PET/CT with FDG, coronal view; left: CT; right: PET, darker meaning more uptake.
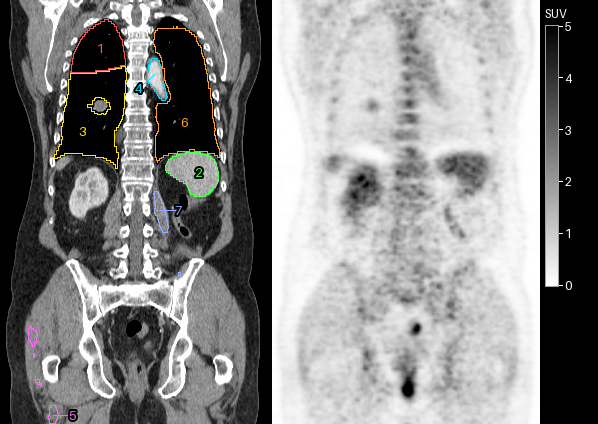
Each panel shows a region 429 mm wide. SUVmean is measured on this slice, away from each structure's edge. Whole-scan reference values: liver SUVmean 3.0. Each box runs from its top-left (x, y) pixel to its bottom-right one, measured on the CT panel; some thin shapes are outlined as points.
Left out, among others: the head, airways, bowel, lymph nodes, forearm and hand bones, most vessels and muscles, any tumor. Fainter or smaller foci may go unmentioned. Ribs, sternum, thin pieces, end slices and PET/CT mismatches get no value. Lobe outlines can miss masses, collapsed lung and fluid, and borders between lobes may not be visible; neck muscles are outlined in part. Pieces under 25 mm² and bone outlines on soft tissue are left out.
The plane lies in the back part of the trunk.
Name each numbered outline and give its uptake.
1: right upper lobe, SUVmean 0.7, well below the liver
2: spleen, SUVmean 2.8, similar to the liver
3: right lower lobe, SUVmean 0.6, well below the liver
4: aorta, SUVmean 2.1, below the liver
5: right gluteus maximus, SUVmean 1.0
6: left lower lobe, SUVmean 0.6, well below the liver
7: left iliopsoas, SUVmean 1.3
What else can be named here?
Right kidney: (68, 167) to (108, 217); SUVmean 3.3, similar to the liver
Liver: (56, 158) to (71, 170)
Left upper lobe: (156, 17) to (183, 29)
Left gluteus maximus: (235, 319) to (241, 359) and (216, 407) to (222, 421)
Left gluteus medius: (190, 265) to (238, 352); SUVmean 0.9
Right gluteus medius: (30, 265) to (76, 354); SUVmean 0.9
Left gluteus minimus: (195, 336) to (206, 344)
Right psoas: (105, 188) to (119, 245); SUVmean 1.2
Right iliacus: (82, 266) to (91, 279)
Left hip bone: outline (194, 257) (203, 259) (203, 264) (200, 266) (186, 296) (186, 333) (191, 340) (191, 352) (183, 362) (184, 380) (180, 389) (175, 395) (162, 399) (158, 388) (168, 378) (169, 355) (180, 327) (170, 316) (174, 283) (183, 277) (190, 265) (190, 261); SUVmean 1.9
Right ilium and ischium: outline (68, 259) (76, 261) (86, 282) (92, 287) (95, 285) (95, 290) (97, 291) (100, 316) (91, 325) (91, 331) (99, 347) (102, 374) (114, 388) (112, 397) (103, 397) (89, 384) (89, 375) (87, 374) (89, 364) (82, 357) (78, 348) (78, 343) (84, 331) (82, 327) (82, 300) (70, 270) (65, 264); SUVmean 1.7
Sacrum: (99, 280) to (172, 314); SUVmean 1.8
Left femur: (214, 355) to (231, 384); SUVmean 0.7
Right femur: (42, 355) to (58, 382); SUVmean 0.6
Right humerus: (39, 0) to (59, 5)
Left scapula: outline (203, 0) (221, 0) (221, 10) (217, 13) (215, 20) (226, 60) (224, 80) (221, 77) (225, 68) (225, 58) (215, 26); SUVmean 1.7
Right scapula: outline (60, 0) (81, 1) (77, 7) (67, 3) (61, 11) (56, 24) (45, 69) (45, 78) (50, 84) (50, 91) (48, 91) (45, 80) (45, 66) (51, 38) (51, 23) (45, 18) (44, 6) (58, 4); SUVmean 1.4
Vertebrae (parts of 17 levels): (150, 0) to (160, 7) and (110, 2) to (130, 12) and (140, 4) to (149, 12) and (139, 11) to (149, 27) and (122, 13) to (135, 29) and (127, 28) to (149, 42) and (128, 43) to (147, 55) and (127, 56) to (146, 68) and (127, 69) to (144, 82) and (126, 83) to (144, 97) and (125, 98) to (149, 110) and (124, 113) to (150, 125) and (124, 128) to (151, 142) and (121, 144) to (152, 160) and (121, 163) to (152, 181) and (122, 182) to (150, 200) and (123, 203) to (130, 215) and (142, 203) to (149, 215) and (120, 225) to (128, 235) and (143, 225) to (151, 235) and (115, 244) to (127, 256) and (143, 244) to (156, 258) and (143, 259) to (160, 279) and (110, 261) to (126, 277); SUVmean 2.4
Right ribs: (109, 13) to (117, 18) and (84, 19) to (95, 27) and (121, 28) to (125, 33) and (70, 38) to (76, 44) and (66, 51) to (70, 57) and (63, 62) to (67, 72) and (60, 79) to (66, 89) and (59, 96) to (65, 106) and (56, 113) to (61, 125) and (54, 133) to (58, 143) and (49, 158) to (53, 168) and (48, 186) to (52, 194)
Left ribs: (154, 13) to (163, 18) and (174, 15) to (187, 22) and (148, 26) to (152, 33) and (197, 32) to (203, 38) and (204, 43) to (208, 50) and (207, 58) to (211, 67) and (209, 73) to (215, 82) and (212, 90) to (218, 100) and (214, 107) to (219, 119) and (217, 128) to (222, 138) and (221, 152) to (224, 164) and (222, 182) to (225, 190)
On PET there is increased uptake at (81, 193) to (83, 196), (85, 176) to (91, 181) and (91, 182) to (95, 187), in or next to the right kidney (highest among them: peak above SUV 5, the top of the scale).
There is increased uptake outside the named organs at (130, 377) to (139, 395) (peak above SUV 5, the top of the scale). Uptake is also increased at (142, 325) to (146, 331) (peak above SUV 5, the top of the scale).